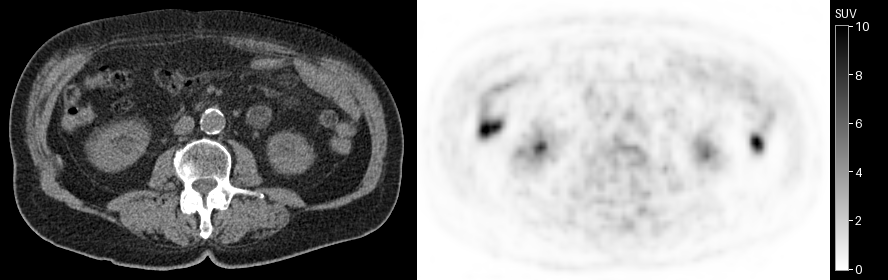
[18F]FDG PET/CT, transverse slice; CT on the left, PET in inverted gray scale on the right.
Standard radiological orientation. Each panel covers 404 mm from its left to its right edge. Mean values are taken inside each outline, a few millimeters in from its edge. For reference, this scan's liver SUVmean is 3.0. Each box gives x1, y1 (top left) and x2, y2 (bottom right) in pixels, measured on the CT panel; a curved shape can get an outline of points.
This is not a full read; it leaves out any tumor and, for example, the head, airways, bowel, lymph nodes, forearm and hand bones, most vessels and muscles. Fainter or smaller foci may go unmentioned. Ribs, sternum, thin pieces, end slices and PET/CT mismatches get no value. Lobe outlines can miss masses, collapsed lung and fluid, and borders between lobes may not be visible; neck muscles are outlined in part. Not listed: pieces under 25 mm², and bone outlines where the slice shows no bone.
Abdomen.
The left kidney is at x1=268 y1=132 x2=313 y2=173, SUVmean 2.8, similar to the liver. The right kidney is at x1=89 y1=121 x2=148 y2=171, SUVmean 3.0, similar to the liver. Aorta x1=200 y1=108 x2=225 y2=133: SUVmean 2.2, below the liver. The inferior vena cava is at x1=174 y1=115 x2=194 y2=134, SUVmean 1.4, below the liver. Left deep back muscles, x1=215 y1=198 x2=284 y2=240, SUVmean 1.1. Right deep back muscles x1=123 y1=201 x2=196 y2=242: SUVmean 1.1. Left psoas x1=234 y1=144 x2=259 y2=185: SUVmean 1.4. Right psoas x1=151 y1=151 x2=171 y2=187: SUVmean 1.1. Vertebrae (parts of two levels), x1=174 y1=138 x2=262 y2=211 and x1=188 y1=195 x2=221 y2=237, SUVmean 2.4.
Increased uptake in or close to the left kidney lies at x1=285 y1=146 x2=292 y2=158; peak SUV 5.8 in this picture. Increased uptake in or close to the right kidney lies at x1=116 y1=140 x2=129 y2=156; peak SUV 8.4 in this picture.
There is also increased uptake at x1=333 y1=134 x2=346 y2=151 (peak above SUV 10, the top of the scale), outside the named organs. Uptake is also increased at x1=62 y1=119 x2=85 y2=138 (peak above SUV 10, the top of the scale).